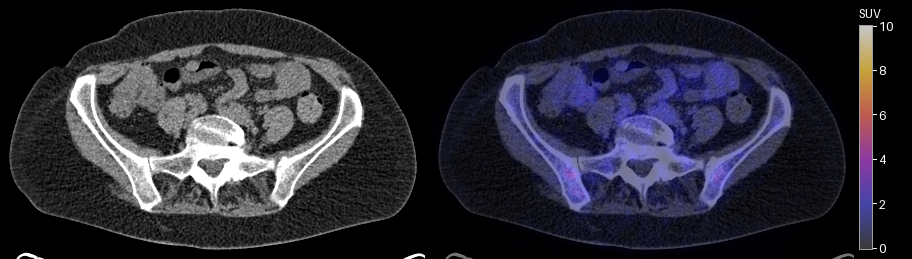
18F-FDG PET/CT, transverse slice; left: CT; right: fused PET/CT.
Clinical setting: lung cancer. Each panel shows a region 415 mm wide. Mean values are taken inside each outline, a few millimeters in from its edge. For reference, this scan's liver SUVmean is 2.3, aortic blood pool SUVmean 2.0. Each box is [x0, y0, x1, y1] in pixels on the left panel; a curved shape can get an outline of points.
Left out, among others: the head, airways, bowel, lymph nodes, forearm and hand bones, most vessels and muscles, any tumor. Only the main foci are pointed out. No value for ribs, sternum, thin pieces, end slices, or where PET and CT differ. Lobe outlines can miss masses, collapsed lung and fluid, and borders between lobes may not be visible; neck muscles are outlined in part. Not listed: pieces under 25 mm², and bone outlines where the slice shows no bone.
Pelvis.
Left common iliac artery at [232, 102, 252, 115]. Right iliac artery at [188, 95, 202, 106]. Left iliac vein: [218, 106, 254, 125]. Right iliac vein at [185, 107, 199, 122]. Left deep back muscles, [220, 187, 268, 216], SUVmean 0.7. Right deep back muscles [166, 186, 207, 214]: SUVmean 0.6. Right gluteus maximus: [114, 189, 130, 202]. The left gluteus medius is at outline 351,129 356,129 356,137 347,153 315,179 299,186 305,170, SUVmean 0.6. Right gluteus medius, outline 68,107 124,170 130,183 128,188 123,188 75,145 66,123, SUVmean 0.7. Left psoas [262, 106, 291, 139]: SUVmean 0.9. Left iliacus: outline 334,114 336,115 335,120 330,128 312,145 296,153 289,154 286,151 289,147 316,137 326,128. The right psoas is at [157, 98, 185, 131], SUVmean 0.9. Right iliacus: outline 105,121 117,132 139,144 141,149 135,151 120,143 109,133. The left ilium is at outline 342,86 350,87 358,95 361,104 359,125 348,129 302,170 293,184 291,196 280,208 271,199 280,160 305,152 328,134 339,116, SUVmean 1.6. Right ilium outline 86,74 96,75 94,111 105,131 120,146 147,158 148,174 161,197 151,211 140,206 125,170 92,133 71,102 75,81: SUVmean 1.7. Sacrum, [149, 137, 275, 196], SUVmean 1.3. Vertebra [194, 115, 244, 143]: SUVmean 1.4.